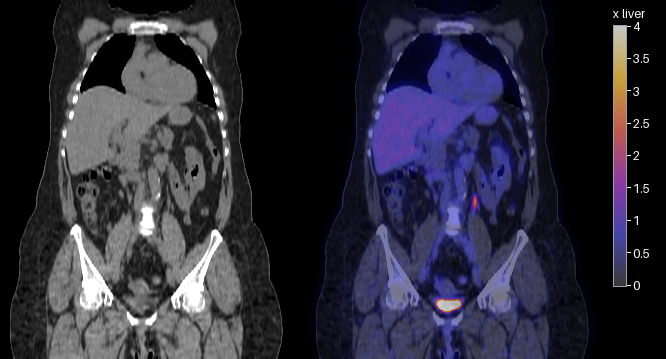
[18F]FDG PET/CT, coronal reformat; CT on the left, PET fused with CT on the right.
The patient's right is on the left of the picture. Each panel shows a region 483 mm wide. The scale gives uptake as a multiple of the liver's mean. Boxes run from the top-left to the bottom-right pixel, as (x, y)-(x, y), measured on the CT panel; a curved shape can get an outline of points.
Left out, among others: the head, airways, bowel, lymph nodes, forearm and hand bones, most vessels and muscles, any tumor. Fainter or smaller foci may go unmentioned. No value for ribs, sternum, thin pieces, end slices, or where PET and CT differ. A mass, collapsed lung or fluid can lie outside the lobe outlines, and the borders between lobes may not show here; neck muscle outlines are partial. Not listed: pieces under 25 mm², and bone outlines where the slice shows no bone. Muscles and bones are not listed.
The plane lies in the middle of the trunk.
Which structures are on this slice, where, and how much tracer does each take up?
Urinary bladder, (125, 297)-(158, 311), peak above 4 times the liver's mean, the top of the scale. Liver, (67, 87)-(172, 174), mean uptake on this slice 1.0 times the whole liver's mean. Left lower lobe at (210, 103)-(215, 105). Right middle lobe (80, 62)-(124, 90): mean uptake 0.3 times the liver's. Left upper lobe, outline (156, 34) (160, 34) (161, 37) (165, 37) (166, 34) (174, 34) (184, 47) (189, 47) (192, 50) (195, 58) (199, 59) (199, 65) (205, 72) (205, 77) (208, 78) (211, 84) (213, 102) (202, 102) (201, 99) (197, 99) (200, 91) (195, 72) (191, 68) (186, 68) (176, 58) (166, 55) (154, 40), mean uptake 0.2 times the liver's. Right upper lobe (92, 34)-(134, 65): mean uptake 0.2 times the liver's. Pancreas, (119, 140)-(140, 171) and (157, 128)-(173, 149), mean uptake 0.6 times the liver's. The stomach is at (168, 106)-(191, 124), mean uptake 0.8 times the liver's. Myocardium at (154, 66)-(196, 102). Right atrium, (121, 62)-(147, 99), mean uptake 0.7 times the liver's. Left ventricle, (162, 72)-(192, 99), mean uptake 0.7 times the liver's. The right ventricle is at (146, 78)-(156, 102). The aorta is at (148, 169)-(160, 202) and (132, 47)-(153, 74), mean uptake 0.7 times the liver's. Left iliac artery at (159, 240)-(165, 261). Right iliac artery: (126, 243)-(130, 252). Left iliac vein at (166, 268)-(173, 286) and (147, 234)-(159, 246). Right iliac vein: (130, 215)-(139, 242) and (113, 268)-(119, 283). Inferior vena cava at (135, 184)-(143, 205). Portal and splenic vein: (113, 125)-(134, 146). Junction of the right ventricular outflow tract and the main pulmonary artery: (150, 53)-(168, 71).
There is increased uptake outside the named organs at (167, 197)-(170, 205) (peak uptake 2.7 times the liver's mean).